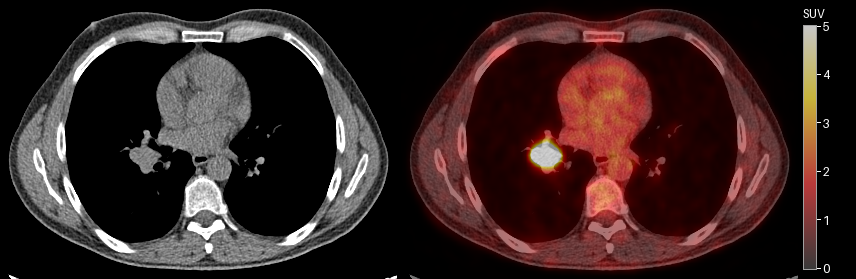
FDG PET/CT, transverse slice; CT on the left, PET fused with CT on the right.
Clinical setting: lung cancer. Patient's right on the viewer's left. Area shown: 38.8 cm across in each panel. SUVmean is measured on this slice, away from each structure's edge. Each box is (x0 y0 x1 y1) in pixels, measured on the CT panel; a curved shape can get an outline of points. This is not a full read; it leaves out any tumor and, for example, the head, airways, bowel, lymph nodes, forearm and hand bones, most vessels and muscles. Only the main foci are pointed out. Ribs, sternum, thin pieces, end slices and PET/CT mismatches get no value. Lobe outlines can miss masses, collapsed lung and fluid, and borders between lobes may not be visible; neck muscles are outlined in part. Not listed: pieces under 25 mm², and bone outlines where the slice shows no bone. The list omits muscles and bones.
The slice passes through the chest.
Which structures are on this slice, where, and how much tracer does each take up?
[{"structure": "lower lobe of the left lung", "location": "(225 141 333 235)", "uptake": "mean SUV 0.5"}, {"structure": "lower lobe of the right lung", "location": "(75 150 195 242)", "uptake": "mean SUV 0.5"}, {"structure": "middle lobe of the right lung", "location": "(66 52 184 189)", "uptake": "mean SUV 0.4"}, {"structure": "upper lobe of the left lung", "location": "(205 38 335 162)", "uptake": "mean SUV 0.4"}, {"structure": "upper lobe of the right lung", "location": "outline 126,43 191,46 185,52 159,52 124,82 72,102 75,87 92,61 106,50", "uptake": "mean SUV 0.4"}, {"structure": "heart muscle", "location": "(217 87 244 109)", "uptake": "mean SUV 1.6"}, {"structure": "left atrium", "location": "(174 116 233 154)", "uptake": "mean SUV 1.9"}, {"structure": "right atrium", "location": "(156 72 182 122)", "uptake": "mean SUV 1.9"}, {"structure": "left ventricle", "location": "(216 98 225 109)"}, {"structure": "right ventricle", "location": "(185 53 239 91)", "uptake": "mean SUV 1.8"}, {"structure": "aorta", "location": "(206 156 231 180) and (186 95 211 118)", "uptake": "mean SUV 2.1"}]
A focus of increased uptake lies in the right lung field, in or next to the middle lobe of the right lung, at (129 141 160 166); peak above the display maximum of SUV 5.